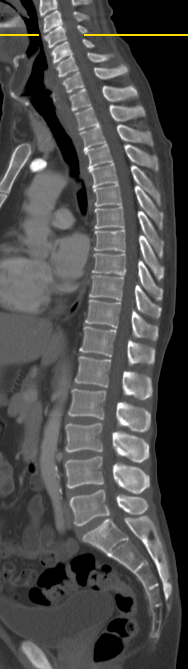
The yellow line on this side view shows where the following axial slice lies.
Level: C4.
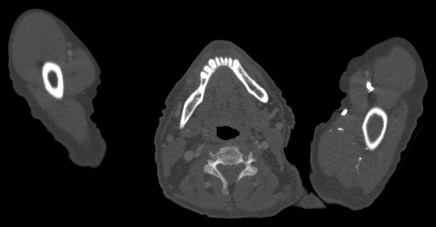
Axial CT, bone window.
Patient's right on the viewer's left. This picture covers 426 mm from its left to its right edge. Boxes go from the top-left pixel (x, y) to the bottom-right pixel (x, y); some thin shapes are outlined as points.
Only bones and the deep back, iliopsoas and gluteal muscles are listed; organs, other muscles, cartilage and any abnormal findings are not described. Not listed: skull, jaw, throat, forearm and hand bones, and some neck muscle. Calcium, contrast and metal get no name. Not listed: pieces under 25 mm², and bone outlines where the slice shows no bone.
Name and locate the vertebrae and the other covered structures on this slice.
Labeled structures:
C4 vertebra: outline (225, 146) (234, 146) (242, 155) (238, 164) (225, 165) (219, 162) (214, 165) (225, 180) (227, 194) (223, 193) (223, 181) (218, 176) (203, 171) (211, 157) (209, 152) (216, 154) and (240, 166) to (256, 177) and (248, 154) to (256, 162)
Left humerus: (362, 104) to (387, 151)
Right humerus: (42, 59) to (63, 99)